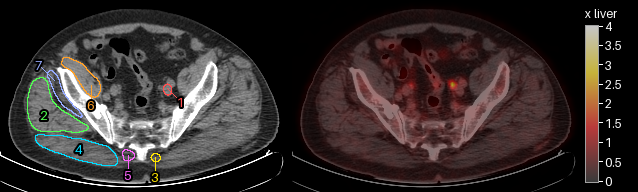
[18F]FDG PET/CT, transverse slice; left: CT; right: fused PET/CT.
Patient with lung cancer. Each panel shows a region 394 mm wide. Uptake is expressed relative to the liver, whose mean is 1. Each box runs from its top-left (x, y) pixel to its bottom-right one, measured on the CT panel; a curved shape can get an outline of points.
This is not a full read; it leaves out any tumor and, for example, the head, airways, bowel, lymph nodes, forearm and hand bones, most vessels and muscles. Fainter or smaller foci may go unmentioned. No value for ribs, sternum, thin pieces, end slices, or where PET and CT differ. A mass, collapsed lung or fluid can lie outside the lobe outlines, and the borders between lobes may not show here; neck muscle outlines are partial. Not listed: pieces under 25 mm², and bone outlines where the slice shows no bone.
Pelvis.
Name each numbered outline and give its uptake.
1: left iliac vein
2: right gluteus medius, about 0.3 x liver
3: left paraspinal muscles
4: right gluteus maximus, about 0.3 x liver
5: right paraspinal muscles
6: right iliopsoas muscle, about 0.3 x liver
7: right gluteus minimus, about 0.3 x liver
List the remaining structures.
Left iliac artery: (167, 79) to (174, 86)
Right iliac artery: (103, 93) to (108, 99)
Right iliac vein: (110, 86) to (117, 95)
Left gluteus maximus: (166, 123) to (256, 164); about 0.2 x liver
Left gluteus medius: (198, 69) to (257, 127); about 0.3 x liver
Left gluteus minimus: outline (224, 66) (229, 66) (233, 70) (227, 89) (218, 100) (206, 109) (202, 109) (202, 106) (217, 90) (220, 71); about 0.2 x liver
Left iliopsoas muscle: (177, 50) to (215, 92); about 0.2 x liver
Left iliac bone: outline (210, 62) (217, 70) (214, 93) (199, 108) (181, 134) (172, 140) (175, 114) (184, 99) (202, 79); about 0.4 x liver
Right iliac bone: outline (58, 68) (69, 70) (79, 87) (104, 110) (109, 124) (110, 140) (107, 141) (84, 113) (67, 98); about 0.5 x liver
Sacrum: (107, 112) to (174, 159); about 0.3 x liver
There is also increased uptake at (159, 82) to (162, 86) (up to 3.0 x liver), outside the named organs.